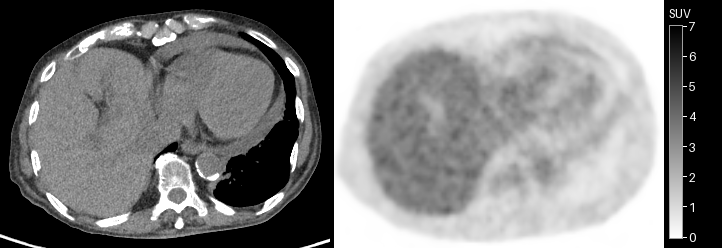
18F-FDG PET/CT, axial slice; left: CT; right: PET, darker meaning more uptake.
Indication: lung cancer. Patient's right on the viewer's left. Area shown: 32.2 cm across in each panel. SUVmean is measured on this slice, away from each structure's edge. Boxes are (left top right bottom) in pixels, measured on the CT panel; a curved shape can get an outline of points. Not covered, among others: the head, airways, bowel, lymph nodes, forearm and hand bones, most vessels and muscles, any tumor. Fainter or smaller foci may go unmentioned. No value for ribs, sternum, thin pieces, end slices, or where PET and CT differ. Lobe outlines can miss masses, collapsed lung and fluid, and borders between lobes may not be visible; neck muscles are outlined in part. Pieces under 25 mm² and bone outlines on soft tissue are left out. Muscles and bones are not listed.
Lower chest and upper abdomen.
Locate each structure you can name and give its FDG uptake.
The liver is at (32 48 160 214), SUVmean 3.5. Left lower lobe, (213 120 297 205), SUVmean 1.0. The right lower lobe is at (166 143 175 150). Left upper lobe at outline 243,34 268,46 285,63 294,80 297,124 283,119 287,98 280,72. Myocardium outline 247,58 262,61 272,70 274,95 261,124 252,133 236,139 222,139 202,121 198,102 224,69: SUVmean 2.1. Right atrium (153 79 193 123): SUVmean 3.1. Left ventricle (208 66 269 131): SUVmean 2.5. Right ventricle (169 46 247 105): SUVmean 2.5. Aorta, (196 152 225 179), SUVmean 3.0. Inferior vena cava (155 120 180 147): SUVmean 3.0. Portal and splenic vein at (107 108 114 117).